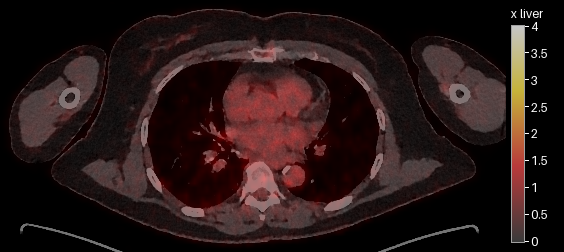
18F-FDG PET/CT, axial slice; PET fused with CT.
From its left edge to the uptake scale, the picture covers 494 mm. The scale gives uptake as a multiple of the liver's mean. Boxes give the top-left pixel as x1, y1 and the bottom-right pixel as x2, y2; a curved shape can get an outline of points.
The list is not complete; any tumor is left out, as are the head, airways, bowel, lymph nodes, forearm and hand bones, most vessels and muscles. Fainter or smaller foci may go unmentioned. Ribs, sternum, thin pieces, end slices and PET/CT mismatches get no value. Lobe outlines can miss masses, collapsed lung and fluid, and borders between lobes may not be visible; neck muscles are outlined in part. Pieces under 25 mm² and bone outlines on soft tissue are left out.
Thoracic level.
On this slice:
Left lower lobe: x1=290 y1=123 x2=378 y2=202; mean uptake 0.2 times the liver's
Right lower lobe: x1=147 y1=133 x2=246 y2=206; mean uptake 0.3 times the liver's
Right middle lobe: x1=147 y1=60 x2=237 y2=143; mean uptake 0.2 times the liver's
Left upper lobe: x1=298 y1=58 x2=377 y2=136; mean uptake 0.2 times the liver's
Left atrium: x1=240 y1=122 x2=291 y2=152; mean uptake 0.9 times the liver's
Right atrium: x1=223 y1=78 x2=248 y2=117; mean uptake 0.8 times the liver's
Right ventricle: x1=271 y1=73 x2=311 y2=107; mean uptake 0.8 times the liver's
Aorta: x1=248 y1=92 x2=281 y2=117 and x1=282 y1=164 x2=305 y2=186; mean uptake 0.9 times the liver's
Left deep back muscles: x1=268 y1=205 x2=307 y2=221; mean uptake 0.3 times the liver's
Right deep back muscles: x1=220 y1=207 x2=257 y2=224; mean uptake 0.4 times the liver's
Left humerus: x1=450 y1=84 x2=470 y2=103; mean uptake 0.1 times the liver's
Right humerus: x1=57 y1=87 x2=79 y2=108; mean uptake 0.1 times the liver's
Sternum: x1=249 y1=48 x2=277 y2=61
Vertebra: x1=246 y1=162 x2=276 y2=191 and x1=245 y1=196 x2=279 y2=211; mean uptake 0.7 times the liver's
Right ribs: x1=155 y1=65 x2=182 y2=92 and x1=141 y1=119 x2=147 y2=146 and x1=148 y1=168 x2=160 y2=191 and x1=241 y1=187 x2=246 y2=197 and x1=181 y1=207 x2=208 y2=216
Left ribs: x1=312 y1=53 x2=328 y2=61 and x1=354 y1=73 x2=368 y2=90 and x1=377 y1=110 x2=384 y2=129 and x1=371 y1=155 x2=382 y2=178 and x1=276 y1=186 x2=284 y2=198 and x1=320 y1=198 x2=350 y2=209